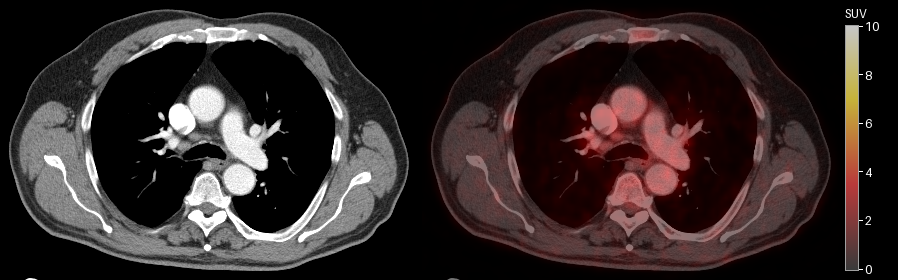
[18F]FDG PET/CT, axial slice; left: CT; right: fused PET/CT.
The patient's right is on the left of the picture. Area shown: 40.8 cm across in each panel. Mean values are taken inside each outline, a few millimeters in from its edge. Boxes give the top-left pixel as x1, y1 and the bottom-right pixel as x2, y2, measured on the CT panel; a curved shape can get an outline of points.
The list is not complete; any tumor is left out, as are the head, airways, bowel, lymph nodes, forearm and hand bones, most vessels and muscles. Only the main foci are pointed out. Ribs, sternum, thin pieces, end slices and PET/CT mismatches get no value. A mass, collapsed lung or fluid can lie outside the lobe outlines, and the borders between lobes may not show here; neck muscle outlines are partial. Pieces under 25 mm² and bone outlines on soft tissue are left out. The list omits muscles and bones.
Chest.
| Structure | Location | Uptake |
|---|---|---|
| left lower lobe | x1=233 y1=170 x2=313 y2=231 | SUVmean about 0.7 |
| right lower lobe | outline 194,163 200,163 200,168 184,192 180,206 155,225 136,222 144,216 161,190 | SUVmean about 0.8 |
| left upper lobe | x1=213 y1=41 x2=333 y2=194 | SUVmean about 0.6 |
| right upper lobe | x1=91 y1=43 x2=204 y2=220 | SUVmean about 0.5 |
| aorta | x1=190 y1=87 x2=224 y2=120 and x1=224 y1=164 x2=255 y2=194 | SUVmean about 2.1 |
| pulmonary artery | x1=222 y1=112 x2=266 y2=166 | SUVmean about 2.1 |